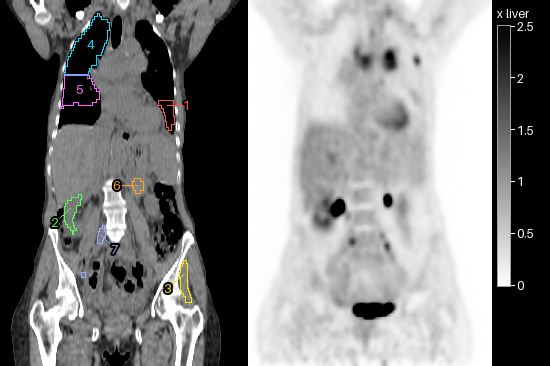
FDG PET/CT, coronal reformat; left: CT; right: PET, darker meaning more uptake.
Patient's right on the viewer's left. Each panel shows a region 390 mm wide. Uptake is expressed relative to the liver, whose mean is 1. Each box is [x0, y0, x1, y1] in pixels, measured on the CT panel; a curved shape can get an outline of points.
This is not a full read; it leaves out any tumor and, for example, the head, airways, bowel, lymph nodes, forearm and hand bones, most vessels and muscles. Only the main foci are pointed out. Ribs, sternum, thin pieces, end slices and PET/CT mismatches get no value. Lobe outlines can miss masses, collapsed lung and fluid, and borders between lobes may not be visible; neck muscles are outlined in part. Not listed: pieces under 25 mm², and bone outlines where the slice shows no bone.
The plane lies in the middle of the trunk.
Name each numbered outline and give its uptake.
1: left lower lobe
2: right kidney, mean uptake 1.4 times the liver's
3: left gluteus minimus, mean uptake 0.3 times the liver's
4: right upper lobe, mean uptake 0.3 times the liver's
5: right middle lobe, mean uptake 0.3 times the liver's
6: pancreas
7: right iliac vein
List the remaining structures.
Urinary bladder: [102, 307, 139, 315]; peak over 2.5 x liver, where the scale ends
Left kidney: [144, 197, 159, 215]
Liver: [51, 125, 107, 205]; mean uptake on this slice 1.0 times the whole liver's mean
Right lower lobe: [59, 100, 99, 124]; mean uptake 0.3 times the liver's
Left upper lobe: [136, 22, 173, 99]; mean uptake 0.4 times the liver's
Spleen: [145, 135, 176, 184]; mean uptake 0.7 times the liver's
Stomach: [130, 138, 147, 177]; mean uptake 0.8 times the liver's
Myocardium: outline 143,100 146,100 147,103 153,103 159,109 161,121 157,130 153,131 153,134 137,134 136,130 130,130 126,124 126,122 131,122 132,125 137,125 138,128 149,128 150,125 154,124 154,113 151,108 141,105
Left atrium: [103, 84, 139, 118]; mean uptake 0.8 times the liver's
Right atrium: [102, 113, 108, 118]
Left ventricle: [128, 106, 154, 127]; mean uptake 1.2 times the liver's
Aorta: [108, 135, 124, 174] and [120, 38, 139, 55]; mean uptake 0.8 times the liver's
Left iliac artery: outline 136,244 137,249 140,250 144,259 147,260 148,268 151,269 151,274 149,274 148,277 147,269 144,268 138,259
Right iliac artery: [90, 244, 100, 256] and [79, 257, 86, 271]
Left iliac vein: [121, 235, 129, 243] and [149, 275, 154, 287]
Inferior vena cava: [95, 113, 113, 143] and [91, 153, 101, 190]; mean uptake 0.8 times the liver's
Pulmonary artery: [102, 59, 140, 77]; mean uptake 0.9 times the liver's
Left gluteus medius: [187, 244, 204, 306]; mean uptake 0.3 times the liver's
Right gluteus medius: [32, 238, 52, 302]; mean uptake 0.4 times the liver's
Right gluteus minimus: [43, 257, 58, 302]; mean uptake 0.4 times the liver's
Left iliopsoas: outline 128,197 133,200 136,209 145,222 148,237 154,247 159,263 166,260 179,244 180,256 170,266 166,274 160,278 160,281 158,281 155,272 144,257 141,256 138,249 130,218; mean uptake 0.4 times the liver's
Right iliopsoas: outline 93,210 97,210 98,213 96,237 88,256 82,260 77,271 73,274 67,263 60,256 58,244 61,241 61,246 67,253 77,253 86,219 89,218; mean uptake 0.4 times the liver's
Left ilium and acetabulum: outline 185,231 190,231 193,240 187,252 184,253 179,266 177,275 179,296 166,296 165,299 160,299 157,312 152,315 152,303 155,294 165,275 168,274 179,259; mean uptake 0.5 times the liver's
Left inferior pubic (ischiopubic) ramus: [135, 328, 140, 343]
Right ilium and acetabulum: outline 51,225 57,231 57,246 61,259 72,272 83,315 75,315 75,303 68,299 67,296 57,296 59,263 52,238 48,234 48,228; mean uptake 0.6 times the liver's
Right inferior pubic (ischiopubic) ramus: [92, 328, 98, 340]
Left clavicle: [156, 16, 162, 21]
Right clavicle: [77, 13, 83, 18]
Left femur: [157, 294, 202, 365]; mean uptake 0.4 times the liver's
Right femur: [30, 294, 77, 365]; mean uptake 0.4 times the liver's
Right humerus: [30, 0, 50, 24]
Vertebrae (parts of five levels): [117, 0, 128, 8] and [107, 181, 113, 184] and [103, 185, 124, 205] and [104, 210, 125, 227] and [107, 231, 122, 240]; mean uptake 0.8 times the liver's
Right ribs: [83, 22, 89, 30] and [70, 41, 73, 49] and [63, 63, 64, 71] and [59, 100, 60, 108] and [56, 116, 58, 124] and [53, 131, 55, 137] and [49, 147, 51, 152] and [48, 166, 50, 174]
Left ribs: [153, 25, 159, 37] and [168, 50, 170, 55] and [173, 72, 174, 77] and [174, 88, 175, 96] and [174, 103, 177, 115] and [175, 119, 179, 130] and [176, 135, 179, 146] and [177, 150, 179, 162] and [177, 169, 179, 180]
Increased uptake in or close to the left kidney lies at [136, 194, 143, 205]; peak over 2.5 x liver, where the scale ends.
Focal uptake in the chest, left of the midline, next to the left upper lobe and the pulmonary artery, at [136, 50, 148, 71]: peak over 2.5 x liver, where the scale ends. Focal uptake in the chest, near the midline, next to the pulmonary artery, at [106, 50, 124, 65]: peak uptake 2.2 times the liver's mean. A focus of increased uptake lies in the left lung field, in or next to the left upper lobe, at [166, 56, 170, 65]; peak uptake 1.9 times the liver's mean.
There is also increased uptake at [81, 200, 96, 215] (peak over 2.5 x liver, where the scale ends).